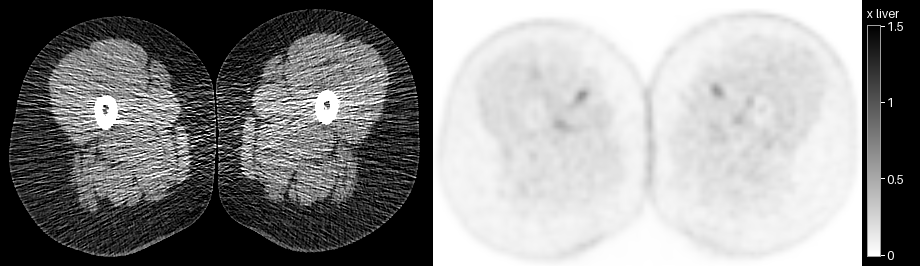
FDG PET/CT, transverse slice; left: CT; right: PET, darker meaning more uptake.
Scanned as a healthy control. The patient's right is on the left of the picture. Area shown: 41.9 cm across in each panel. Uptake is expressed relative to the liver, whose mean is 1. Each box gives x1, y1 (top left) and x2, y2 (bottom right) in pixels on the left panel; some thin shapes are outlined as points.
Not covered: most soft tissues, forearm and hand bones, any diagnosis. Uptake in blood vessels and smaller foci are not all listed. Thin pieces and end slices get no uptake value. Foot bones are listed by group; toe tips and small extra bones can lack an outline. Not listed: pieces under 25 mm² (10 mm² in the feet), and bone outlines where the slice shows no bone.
Thighs.
| Structure | Location | Uptake |
|---|---|---|
| left femur | x1=314 y1=90 x2=338 y2=124 | mean uptake 0.2 times the liver's |
| right femur | x1=94 y1=95 x2=117 y2=129 | mean uptake 0.2 times the liver's |